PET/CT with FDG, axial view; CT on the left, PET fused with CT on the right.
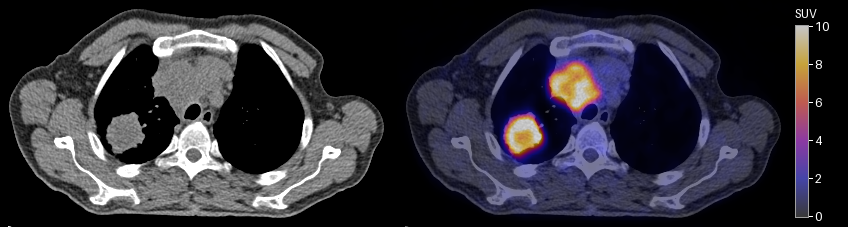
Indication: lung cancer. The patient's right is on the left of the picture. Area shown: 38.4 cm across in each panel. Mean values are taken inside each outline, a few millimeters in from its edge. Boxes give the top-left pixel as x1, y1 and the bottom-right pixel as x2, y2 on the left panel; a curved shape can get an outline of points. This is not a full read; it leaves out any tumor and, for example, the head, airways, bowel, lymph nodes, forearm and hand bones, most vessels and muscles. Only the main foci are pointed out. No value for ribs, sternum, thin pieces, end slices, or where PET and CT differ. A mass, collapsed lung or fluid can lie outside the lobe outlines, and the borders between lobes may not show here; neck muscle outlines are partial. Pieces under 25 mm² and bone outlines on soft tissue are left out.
Thoracic level.
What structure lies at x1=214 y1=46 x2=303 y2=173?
Upper lobe of the left lung, mean SUV 0.3.
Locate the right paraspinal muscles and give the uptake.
At x1=154 y1=169 x2=186 y2=196; mean SUV 0.8.
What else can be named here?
Right scapula: outline 65,136 72,139 75,159 82,168 112,188 132,189 138,201 128,195 117,195 101,204 93,202 91,198 99,191 97,183 78,167 69,149 58,147 54,142; mean SUV 0.7
Upper lobe of the right lung: x1=95 y1=47 x2=178 y2=162; mean SUV 0.5
Right ribs: x1=152 y1=37 x2=170 y2=56 and x1=94 y1=50 x2=123 y2=96 and x1=90 y1=133 x2=104 y2=159 and x1=164 y1=137 x2=176 y2=152 and x1=117 y1=164 x2=140 y2=176
Left paraspinal muscles: x1=196 y1=172 x2=229 y2=196; mean SUV 0.7
Left ribs: x1=223 y1=38 x2=237 y2=52 and x1=262 y1=43 x2=292 y2=86 and x1=301 y1=120 x2=310 y2=146 and x1=211 y1=142 x2=219 y2=155 and x1=256 y1=172 x2=283 y2=183
Left scapula: outline 327,146 338,149 339,154 324,159 314,176 292,187 282,199 284,207 254,204 256,197 276,196 314,173; mean SUV 0.7
Sternum: x1=169 y1=30 x2=224 y2=53
Vertebra: x1=159 y1=126 x2=224 y2=176; mean SUV 1.3
There is a focus of increased uptake in the right lung field, in or next to the upper lobe of the right lung (peak above the display maximum of SUV 10), at x1=106 y1=112 x2=148 y2=160. Increased uptake in the chest, right of the midline, next to the upper lobe of the right lung covers x1=149 y1=59 x2=206 y2=114 (peak above the display maximum of SUV 10).